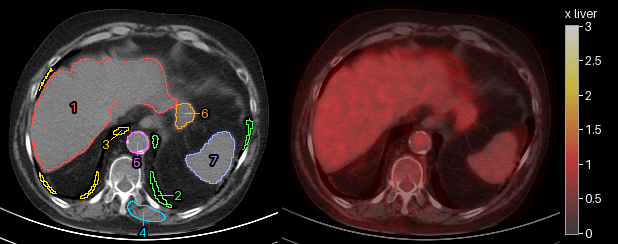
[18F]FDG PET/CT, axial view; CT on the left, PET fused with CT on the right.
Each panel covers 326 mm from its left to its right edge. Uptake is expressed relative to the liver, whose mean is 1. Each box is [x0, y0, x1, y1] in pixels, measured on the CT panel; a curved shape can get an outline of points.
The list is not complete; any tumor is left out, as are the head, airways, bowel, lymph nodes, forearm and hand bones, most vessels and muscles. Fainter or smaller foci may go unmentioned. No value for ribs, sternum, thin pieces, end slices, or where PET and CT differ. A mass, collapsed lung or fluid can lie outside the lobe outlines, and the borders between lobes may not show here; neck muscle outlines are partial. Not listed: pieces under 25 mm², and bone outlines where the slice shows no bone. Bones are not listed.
Level of the lung bases and upper abdomen.
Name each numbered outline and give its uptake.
1: liver, here 0.9 times the whole liver's mean
2: lower lobe of the left lung
3: lower lobe of the right lung
4: left paraspinal muscles, about 0.3 x liver
5: aorta, about 0.8 x liver
6: stomach with its contents
7: spleen, about 0.6 x liver
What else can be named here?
IVC: [111, 100, 134, 117]; about 0.7 x liver
Right paraspinal muscles: [76, 200, 118, 217]; about 0.3 x liver